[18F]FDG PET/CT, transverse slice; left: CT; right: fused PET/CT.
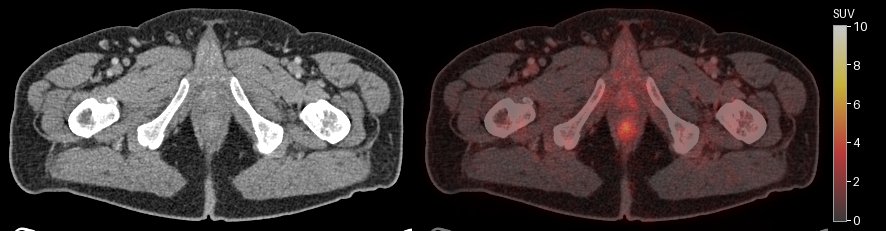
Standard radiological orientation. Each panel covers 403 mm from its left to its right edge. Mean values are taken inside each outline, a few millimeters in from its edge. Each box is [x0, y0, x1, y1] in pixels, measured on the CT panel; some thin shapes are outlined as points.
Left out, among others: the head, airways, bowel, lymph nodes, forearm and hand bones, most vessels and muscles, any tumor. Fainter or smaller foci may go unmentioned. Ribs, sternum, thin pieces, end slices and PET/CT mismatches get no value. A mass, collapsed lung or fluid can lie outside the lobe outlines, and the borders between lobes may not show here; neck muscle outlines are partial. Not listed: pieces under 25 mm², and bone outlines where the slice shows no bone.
The slice passes through the pelvis.
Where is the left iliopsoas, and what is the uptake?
At [305, 82, 324, 100]; SUVmean 0.9.
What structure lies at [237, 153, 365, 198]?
Left gluteus maximus, SUVmean 0.6.
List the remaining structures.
Left femur: [300, 100, 349, 142]; SUVmean 1.3
Right femur: [68, 98, 118, 137]; SUVmean 1.1
Left inferior pubic (ischiopubic) ramus and ischium: outline 231,77 238,81 253,110 282,128 281,141 270,152 262,152 257,147 259,139 253,124 240,109 229,86; SUVmean 1.1
Right gluteus maximus: [54, 148, 181, 193]; SUVmean 0.6
Right inferior pubic (ischiopubic) ramus and ischium: outline 183,79 187,79 187,92 165,125 161,143 153,149 143,146 137,128 152,122 168,107; SUVmean 1.3
Further areas of uptake in the abdomen or pelvis: [206, 124, 212, 130]; peak SUV 4.9 in this picture.